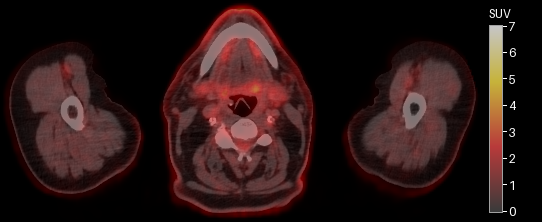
PET/CT with FDG, transverse slice; PET fused with CT.
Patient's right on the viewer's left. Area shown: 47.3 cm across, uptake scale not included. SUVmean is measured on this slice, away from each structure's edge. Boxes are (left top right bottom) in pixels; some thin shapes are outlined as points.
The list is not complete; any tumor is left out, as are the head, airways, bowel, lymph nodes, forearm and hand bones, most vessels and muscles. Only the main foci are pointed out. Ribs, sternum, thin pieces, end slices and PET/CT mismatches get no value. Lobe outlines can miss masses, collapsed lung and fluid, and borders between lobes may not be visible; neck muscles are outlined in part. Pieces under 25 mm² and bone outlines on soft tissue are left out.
Level of the middle cervical spine.
Structures:
Left humerus: (404 92 425 127); SUVmean 0.2
Right humerus: (61 95 82 129); SUVmean 0.6
Cervical vertebrae (parts of two levels): (231 119 256 138) and (219 124 224 132) and (217 133 228 140) and (259 134 269 139) and (219 137 249 160) and (258 139 270 145); SUVmean 1.0